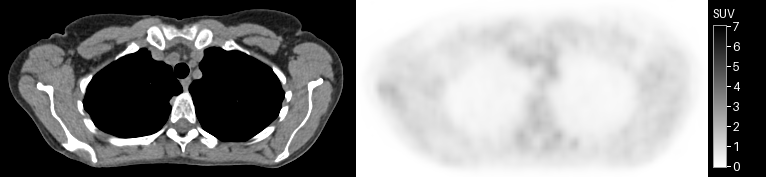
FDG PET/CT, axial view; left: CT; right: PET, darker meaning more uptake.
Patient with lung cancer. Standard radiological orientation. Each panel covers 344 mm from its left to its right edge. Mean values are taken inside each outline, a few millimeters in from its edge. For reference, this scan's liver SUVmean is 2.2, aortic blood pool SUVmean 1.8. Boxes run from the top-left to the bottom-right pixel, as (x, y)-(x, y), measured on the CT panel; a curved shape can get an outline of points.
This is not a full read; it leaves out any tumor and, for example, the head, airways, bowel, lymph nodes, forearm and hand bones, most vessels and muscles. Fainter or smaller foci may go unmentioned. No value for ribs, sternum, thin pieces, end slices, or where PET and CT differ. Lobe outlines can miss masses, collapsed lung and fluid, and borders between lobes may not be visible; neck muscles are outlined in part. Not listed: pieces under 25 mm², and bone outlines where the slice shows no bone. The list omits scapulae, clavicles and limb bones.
Chest.
Left upper lobe (190, 47)-(283, 140): SUVmean 0.3, well below the liver. Right upper lobe (85, 49)-(181, 137): SUVmean 0.3, well below the liver. Left deep back muscles (188, 141)-(210, 157): SUVmean 1.2. The right deep back muscles are at (151, 140)-(178, 156), SUVmean 1.2. Sternum at (161, 26)-(199, 39). Vertebrae (parts of two levels), (171, 94)-(194, 122) and (188, 129)-(196, 134) and (166, 131)-(197, 150) and (203, 138)-(213, 147), SUVmean 1.4. Right ribs at (115, 43)-(138, 59) and (80, 77)-(92, 92) and (79, 101)-(84, 114) and (85, 120)-(96, 131) and (111, 128)-(166, 145). The left ribs are at (223, 41)-(250, 54) and (273, 67)-(284, 83) and (285, 92)-(290, 102) and (279, 107)-(287, 120) and (197, 126)-(217, 145) and (253, 127)-(273, 142).